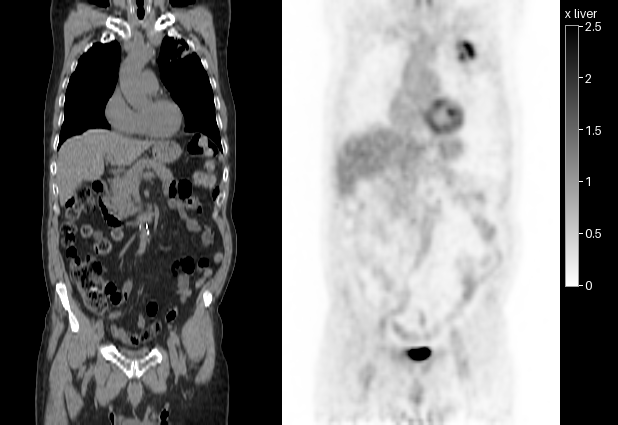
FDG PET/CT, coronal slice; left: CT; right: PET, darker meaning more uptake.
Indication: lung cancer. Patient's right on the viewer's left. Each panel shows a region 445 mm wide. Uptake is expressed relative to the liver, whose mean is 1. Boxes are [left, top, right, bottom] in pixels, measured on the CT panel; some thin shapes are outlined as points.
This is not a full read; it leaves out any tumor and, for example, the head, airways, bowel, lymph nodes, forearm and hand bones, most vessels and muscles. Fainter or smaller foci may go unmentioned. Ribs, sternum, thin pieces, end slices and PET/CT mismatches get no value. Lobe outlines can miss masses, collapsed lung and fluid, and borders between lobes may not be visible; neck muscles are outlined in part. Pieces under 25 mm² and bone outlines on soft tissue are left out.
The plane lies in the middle of the trunk.
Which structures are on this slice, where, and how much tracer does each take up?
[{"structure": "urinary bladder", "location": "[120, 350, 148, 358]", "uptake": "peak above 2.5 times the liver's mean, the top of the scale"}, {"structure": "liver", "location": "[56, 128, 157, 205]", "uptake": "mean uptake on this slice 1.0 times the whole liver's mean"}, {"structure": "left lower lobe", "location": "[185, 109, 221, 149]", "uptake": "mean uptake 0.2 times the liver's"}, {"structure": "right lower lobe", "location": "[59, 106, 109, 146]", "uptake": "mean uptake 0.2 times the liver's"}, {"structure": "right middle lobe", "location": "[64, 78, 115, 111]", "uptake": "mean uptake 0.2 times the liver's"}, {"structure": "left upper lobe", "location": "[159, 37, 214, 121]", "uptake": "mean uptake 0.3 times the liver's"}, {"structure": "right upper lobe", "location": "[72, 41, 119, 83]", "uptake": "mean uptake 0.2 times the liver's"}, {"structure": "pancreas", "location": "outline 138,159 155,159 156,162 162,162 162,165 169,169 171,177 168,177 167,180 162,180 152,168 143,168 140,177 136,177 132,181 134,186 131,191 131,202 129,203 128,211 116,211 113,208 111,199 113,178 125,175", "uptake": "mean uptake 0.7 times the liver's"}, {"structure": "stomach", "location": "[152, 141, 181, 161]", "uptake": "mean uptake 0.9 times the liver's"}, {"structure": "left thyroid lobe", "location": "[140, 19, 149, 27]"}, {"structure": "right thyroid lobe", "location": "[133, 19, 139, 27]"}, {"structure": "myocardium", "location": "outline 158,97 178,103 183,116 180,130 174,136 165,136 164,140 161,140 160,136 148,136 141,115 141,112 144,112 153,130 158,131 159,134 167,134 168,131 172,131 176,127 178,121 176,109 172,105 167,105 166,102 162,102 161,105 153,105 152,100 157,100"}, {"structure": "right atrium", "location": "[104, 87, 134, 133]", "uptake": "mean uptake 0.8 times the liver's"}, {"structure": "left ventricle", "location": "[143, 103, 177, 133]", "uptake": "mean uptake 1.2 times the liver's"}, {"structure": "right ventricle", "location": "[132, 112, 145, 136]"}, {"structure": "aorta", "location": "[119, 44, 151, 108] and [138, 228, 147, 252]", "uptake": "mean uptake 0.8 times the liver's"}, {"structure": "left external iliac or femoral artery", "location": "outline 170,331 175,331 177,334 181,352 185,356 185,371 181,371 179,368 179,347 173,340"}, {"structure": "right external iliac artery", "location": "[96, 319, 101, 327]"}, {"structure": "left external iliac or femoral vein", "location": "[167, 337, 178, 368]"}, {"structure": "right external iliac or femoral vein", "location": "[97, 328, 103, 340]"}, {"structure": "portal and splenic vein", "location": "[133, 172, 153, 183] and [107, 156, 110, 161]"}, {"structure": "pulmonary artery", "location": "[140, 72, 158, 93]", "uptake": "mean uptake 0.8 times the liver's"}, {"structure": "left iliopsoas", "location": "[181, 303, 207, 361]", "uptake": "mean uptake 0.3 times the liver's"}, {"structure": "right iliopsoas", "location": "[67, 303, 96, 368]", "uptake": "mean uptake 0.4 times the liver's"}, {"structure": "left pubic bone", "location": "[135, 350, 161, 377]", "uptake": "mean uptake 0.7 times the liver's"}, {"structure": "left ilium", "location": "[203, 291, 211, 305]"}, {"structure": "right pubic bone", "location": "[102, 347, 133, 377]", "uptake": "mean uptake 0.8 times the liver's"}, {"structure": "right ilium", "location": "outline 59,281 64,284 68,308 71,315 76,319 77,330 72,330 68,309 64,308 57,293 56,284", "uptake": "mean uptake 0.5 times the liver's"}, {"structure": "left clavicle", "location": "[154, 12, 173, 30]", "uptake": "mean uptake 0.3 times the liver's"}, {"structure": "right clavicle", "location": "[107, 19, 129, 36]", "uptake": "mean uptake 0.5 times the liver's"}, {"structure": "right ribs", "location": "[102, 34, 106, 36] and [85, 44, 91, 52] and [72, 62, 77, 71] and [62, 78, 68, 86] and [59, 97, 64, 105] and [59, 112, 63, 124] and [54, 134, 58, 149] and [51, 162, 55, 174] and [53, 184, 58, 193]"}, {"structure": "left ribs", "location": "[170, 31, 178, 36] and [188, 41, 193, 49] and [201, 59, 207, 68] and [210, 78, 215, 86] and [214, 97, 219, 108] and [217, 116, 221, 127] and [222, 141, 227, 152] and [223, 169, 227, 180] and [217, 194, 224, 202]"}]
There is a focus of increased uptake in the chest, left of the midline, next to the left upper lobe (peak above 2.5 times the liver's mean, the top of the scale), at [177, 41, 192, 58].